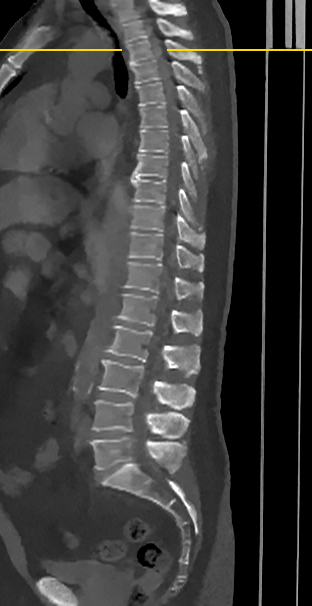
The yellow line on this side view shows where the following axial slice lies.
The line crosses the T3 vertebral body.
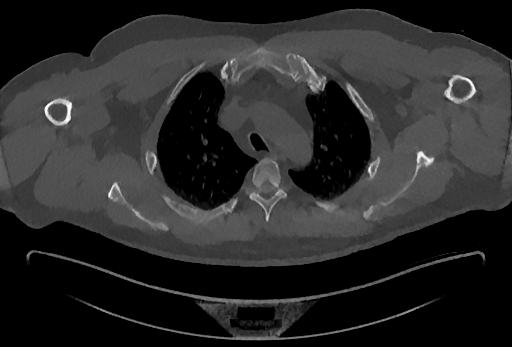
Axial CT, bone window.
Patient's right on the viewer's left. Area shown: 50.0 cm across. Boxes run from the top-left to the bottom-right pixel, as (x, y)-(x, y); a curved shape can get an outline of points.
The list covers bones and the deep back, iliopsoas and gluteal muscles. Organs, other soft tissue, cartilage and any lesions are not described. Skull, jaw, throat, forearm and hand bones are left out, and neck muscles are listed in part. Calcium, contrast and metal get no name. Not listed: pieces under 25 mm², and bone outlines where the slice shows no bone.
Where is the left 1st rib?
Outline (301, 57) (320, 78) (325, 78) (322, 89) (314, 91) (309, 85) (309, 77) (312, 75) (310, 72) (305, 73) (300, 60).
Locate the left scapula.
Outline (419, 151) (433, 157) (432, 164) (422, 168) (400, 196) (365, 218) (364, 212) (371, 205) (392, 199) (413, 178).
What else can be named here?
Right 2nd rib: (167, 63)-(205, 102)
Right humerus: (43, 97)-(71, 125)
Right 3rd rib: (146, 151)-(156, 173)
Left humerus: (445, 74)-(476, 104)
Sternum: (231, 46)-(291, 80)
Left 2nd rib: outline (346, 83) (350, 84) (362, 98) (365, 105) (370, 109) (373, 119) (369, 119) (358, 108) (346, 88)
Right deep back muscles: (231, 204)-(263, 230)
Left deep back muscles: (272, 201)-(305, 230)
T3 vertebra: (252, 159)-(280, 187) and outline (279, 191) (283, 191) (286, 196) (272, 206) (267, 222) (264, 209) (249, 198) (250, 194) (257, 194) (262, 199) (269, 200)
Right scapula: outline (115, 182) (129, 205) (146, 219) (165, 223) (166, 230) (147, 224) (123, 202) (113, 202) (107, 194)
Left 3rd rib: (368, 157)-(379, 179)
Left 4th rib: (315, 201)-(337, 211)
Right 4th rib: outline (163, 195) (201, 211) (211, 211) (236, 199) (237, 202) (227, 213) (197, 220) (177, 213) (167, 205)